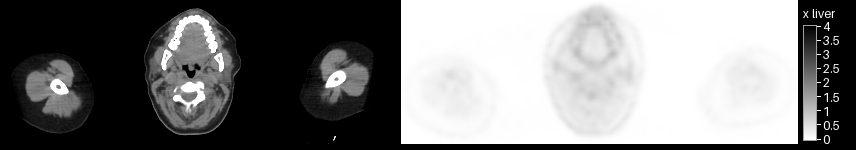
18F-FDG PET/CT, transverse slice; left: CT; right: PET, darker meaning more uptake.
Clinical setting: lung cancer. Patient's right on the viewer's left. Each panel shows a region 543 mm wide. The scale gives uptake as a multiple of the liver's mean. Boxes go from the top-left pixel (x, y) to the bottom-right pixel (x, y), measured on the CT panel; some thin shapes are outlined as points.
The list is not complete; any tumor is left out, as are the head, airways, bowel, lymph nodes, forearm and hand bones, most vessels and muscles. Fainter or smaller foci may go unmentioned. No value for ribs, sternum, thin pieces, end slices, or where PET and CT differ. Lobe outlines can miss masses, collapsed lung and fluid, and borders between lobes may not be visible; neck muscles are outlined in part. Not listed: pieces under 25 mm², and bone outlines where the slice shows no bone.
Level of the upper cervical spine.
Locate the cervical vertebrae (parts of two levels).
At (182, 82) to (204, 105) and (173, 96) to (179, 100) and (178, 98) to (189, 108).
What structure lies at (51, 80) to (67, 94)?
Right humerus, mean uptake 0.3 times the liver's.
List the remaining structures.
Left humerus: (326, 71) to (345, 86); mean uptake 0.3 times the liver's